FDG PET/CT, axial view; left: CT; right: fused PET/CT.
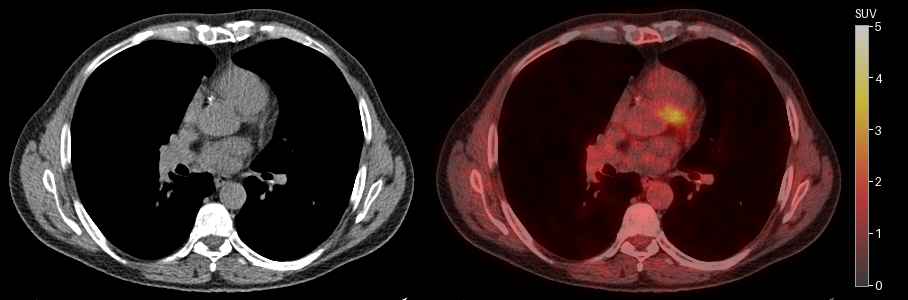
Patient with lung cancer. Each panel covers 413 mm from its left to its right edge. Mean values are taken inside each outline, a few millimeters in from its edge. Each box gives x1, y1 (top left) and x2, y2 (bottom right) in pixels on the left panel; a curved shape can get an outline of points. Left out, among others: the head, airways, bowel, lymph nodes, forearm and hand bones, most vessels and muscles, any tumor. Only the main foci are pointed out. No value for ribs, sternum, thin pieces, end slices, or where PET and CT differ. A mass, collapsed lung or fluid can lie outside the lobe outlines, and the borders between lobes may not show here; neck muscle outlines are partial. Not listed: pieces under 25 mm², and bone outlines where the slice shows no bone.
Thoracic level.
Outlined structures:
- Lower lobe of the left lung: x1=236 y1=164 x2=356 y2=260 and x1=253 y1=164 x2=264 y2=169; mean SUV 0.3
- Lower lobe of the right lung: x1=77 y1=167 x2=213 y2=258; mean SUV 0.4
- Middle lobe of the right lung: x1=116 y1=45 x2=213 y2=167; mean SUV 0.3
- Upper lobe of the left lung: x1=234 y1=39 x2=362 y2=172; mean SUV 0.3
- Upper lobe of the right lung: x1=71 y1=41 x2=188 y2=180; mean SUV 0.2
- Heart muscle: x1=243 y1=105 x2=268 y2=129
- Left atrium: x1=200 y1=138 x2=248 y2=172; mean SUV 1.2
- Right atrium: x1=183 y1=95 x2=199 y2=123; mean SUV 1.0
- Right ventricle: x1=213 y1=67 x2=268 y2=114; mean SUV 1.2
- Aorta: x1=197 y1=105 x2=238 y2=135 and x1=220 y1=182 x2=245 y2=209; mean SUV 1.3
- Pulmonary artery: x1=168 y1=153 x2=185 y2=164 and x1=277 y1=176 x2=285 y2=183
- Left paraspinal muscles: x1=219 y1=258 x2=262 y2=278; mean SUV 1.1
- Right paraspinal muscles: x1=171 y1=256 x2=208 y2=277; mean SUV 1.0
- Left scapula: x1=357 y1=181 x2=381 y2=220
- Right scapula: outline 46,170 50,171 53,175 57,202 61,211 68,219 77,225 80,230 79,233 77,233 64,220 59,211 54,194 45,186 43,176
- Sternum: x1=206 y1=24 x2=235 y2=43
- Vertebrae (parts of three levels): x1=194 y1=204 x2=232 y2=237 and x1=220 y1=241 x2=230 y2=249 and x1=196 y1=242 x2=205 y2=247 and x1=194 y1=247 x2=230 y2=261 and x1=211 y1=264 x2=215 y2=271
- Right ribs: outline 137,34 141,38 138,43 119,50 102,61 95,69 85,72 89,65 103,53 128,39 135,38 and x1=62 y1=125 x2=70 y2=169 and outline 76,202 84,208 98,228 105,246 125,263 112,257 89,234 77,214 and x1=164 y1=232 x2=196 y2=262
- Left ribs: x1=303 y1=36 x2=325 y2=54 and x1=360 y1=99 x2=370 y2=141 and x1=351 y1=167 x2=364 y2=211 and outline 234,232 248,248 272,261 295,262 321,251 312,260 293,269 269,268 255,264 233,246 231,237